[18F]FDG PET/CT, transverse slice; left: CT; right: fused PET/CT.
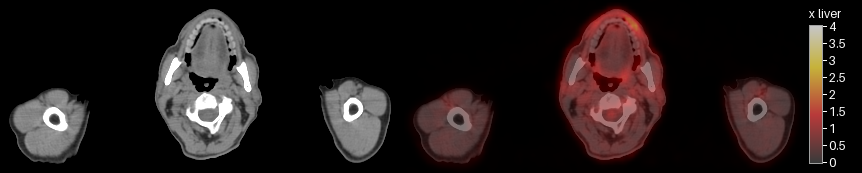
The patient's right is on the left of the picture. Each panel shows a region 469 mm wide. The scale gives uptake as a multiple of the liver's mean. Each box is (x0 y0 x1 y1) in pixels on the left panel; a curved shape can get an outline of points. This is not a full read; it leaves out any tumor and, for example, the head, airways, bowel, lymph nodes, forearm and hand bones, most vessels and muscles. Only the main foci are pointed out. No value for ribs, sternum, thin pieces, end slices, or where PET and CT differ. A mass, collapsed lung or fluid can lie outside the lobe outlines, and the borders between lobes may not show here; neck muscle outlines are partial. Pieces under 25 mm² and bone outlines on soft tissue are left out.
Level of the upper cervical spine.
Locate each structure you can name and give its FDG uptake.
| Structure | Location | Uptake |
|---|---|---|
| left humerus | (344 98 362 121) | about 0.1 x liver |
| right humerus | (43 108 66 130) | about 0.1 x liver |
| cervical vertebra | (187 94 231 133) | about 0.6 x liver |
A focus of increased uptake lies at the level of the upper neck, over 4 cm in front of the spine, at (217 14 236 34); up to 2.1 x liver. A focus of increased uptake lies at the level of the upper neck, over 4 cm in front of the spine, at (190 20 194 25); up to 1.5 x liver.